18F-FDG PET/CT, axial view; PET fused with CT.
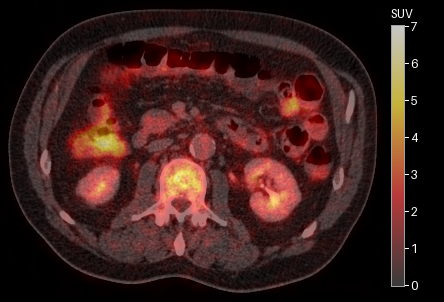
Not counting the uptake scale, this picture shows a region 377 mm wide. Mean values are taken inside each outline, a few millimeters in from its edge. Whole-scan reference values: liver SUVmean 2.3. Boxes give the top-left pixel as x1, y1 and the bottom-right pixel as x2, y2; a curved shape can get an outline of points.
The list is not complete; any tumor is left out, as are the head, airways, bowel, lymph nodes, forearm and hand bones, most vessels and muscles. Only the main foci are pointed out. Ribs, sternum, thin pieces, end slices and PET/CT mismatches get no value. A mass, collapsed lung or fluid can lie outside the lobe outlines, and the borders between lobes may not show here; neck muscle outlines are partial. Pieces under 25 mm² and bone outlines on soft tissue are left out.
Abdomen.
[{"structure": "left kidney", "location": "x1=245 y1=159 x2=301 y2=221", "uptake": "SUVmean 2.6, similar to the liver"}, {"structure": "right kidney", "location": "x1=76 y1=166 x2=119 y2=204", "uptake": "SUVmean 2.4, similar to the liver"}, {"structure": "pancreas", "location": "x1=140 y1=109 x2=176 y2=131", "uptake": "SUVmean 1.7, below the liver"}, {"structure": "aorta", "location": "x1=190 y1=134 x2=215 y2=159", "uptake": "SUVmean 1.6, below the liver"}, {"structure": "inferior vena cava", "location": "x1=148 y1=139 x2=172 y2=150"}, {"structure": "left deep back muscles", "location": "x1=188 y1=225 x2=252 y2=268", "uptake": "SUVmean 0.6"}, {"structure": "right deep back muscles", "location": "x1=103 y1=220 x2=172 y2=259", "uptake": "SUVmean 0.7"}, {"structure": "left psoas", "location": "x1=211 y1=171 x2=227 y2=212", "uptake": "SUVmean 0.5"}, {"structure": "right psoas", "location": "x1=134 y1=163 x2=155 y2=207", "uptake": "SUVmean 0.7"}, {"structure": "vertebrae (parts of two levels)", "location": "x1=132 y1=159 x2=225 y2=226 and x1=174 y1=234 x2=183 y2=255", "uptake": "SUVmean 3.6"}, {"structure": "right ribs", "location": "x1=40 y1=149 x2=50 y2=173 and x1=60 y1=211 x2=73 y2=222"}, {"structure": "left ribs", "location": "x1=333 y1=168 x2=342 y2=188 and x1=303 y1=222 x2=315 y2=236"}]
On PET there is increased uptake at x1=271 y1=197 x2=277 y2=205, in or next to the left kidney (peak SUV 4.5 in this picture).
There is increased uptake at x1=91 y1=131 x2=118 y2=152 (peak SUV 6.1 in this picture).